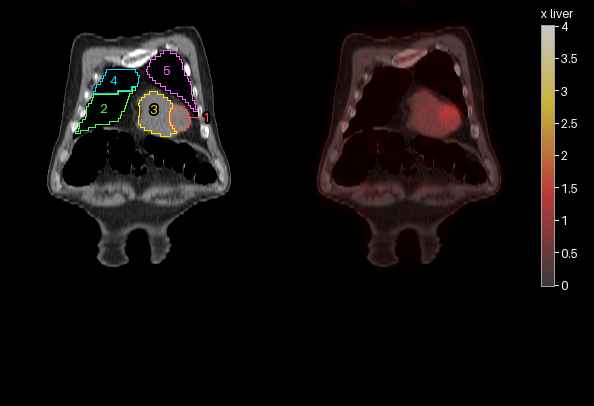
FDG PET/CT, coronal view; left: CT; right: fused PET/CT.
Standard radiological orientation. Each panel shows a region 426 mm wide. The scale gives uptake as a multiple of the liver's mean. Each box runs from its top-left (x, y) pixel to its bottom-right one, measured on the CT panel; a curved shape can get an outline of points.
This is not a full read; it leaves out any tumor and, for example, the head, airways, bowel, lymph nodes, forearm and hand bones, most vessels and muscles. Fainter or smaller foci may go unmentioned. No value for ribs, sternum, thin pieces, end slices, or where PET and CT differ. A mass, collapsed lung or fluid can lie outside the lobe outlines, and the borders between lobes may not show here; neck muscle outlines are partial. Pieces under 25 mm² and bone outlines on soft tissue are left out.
The plane lies in the front part of the trunk.
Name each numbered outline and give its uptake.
1: heart muscle
2: middle lobe of the right lung, about 0.2 x liver
3: right ventricle, about 0.7 x liver
4: upper lobe of the right lung, about 0.2 x liver
5: upper lobe of the left lung, about 0.2 x liver
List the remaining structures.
Sternum: (122, 50) to (152, 68)